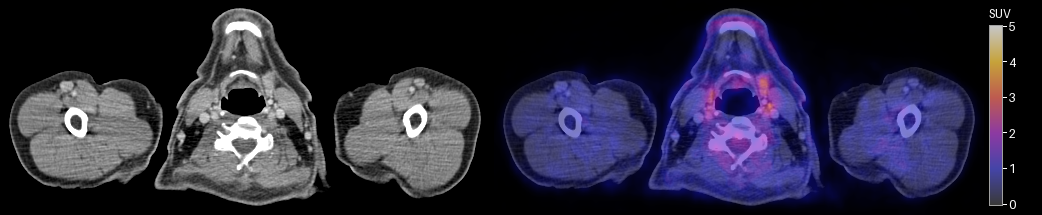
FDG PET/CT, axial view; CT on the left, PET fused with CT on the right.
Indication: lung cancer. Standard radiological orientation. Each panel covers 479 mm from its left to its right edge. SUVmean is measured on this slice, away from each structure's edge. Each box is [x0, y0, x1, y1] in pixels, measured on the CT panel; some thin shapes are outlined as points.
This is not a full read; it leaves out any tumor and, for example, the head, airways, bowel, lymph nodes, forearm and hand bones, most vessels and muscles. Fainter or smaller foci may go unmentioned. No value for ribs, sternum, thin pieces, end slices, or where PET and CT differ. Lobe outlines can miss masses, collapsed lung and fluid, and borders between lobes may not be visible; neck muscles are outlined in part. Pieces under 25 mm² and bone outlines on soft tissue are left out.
Level of the middle cervical spine.
[{"structure": "left deep back muscles (part)", "location": "[251, 155, 275, 177]", "uptake": "SUVmean 1.4"}, {"structure": "right deep back muscles (part)", "location": "[211, 156, 232, 174]", "uptake": "SUVmean 1.1"}, {"structure": "left humerus", "location": "[404, 104, 427, 136]", "uptake": "SUVmean 1.0"}, {"structure": "right humerus", "location": "[64, 107, 86, 136]", "uptake": "SUVmean 0.8"}, {"structure": "cervical vertebrae (parts of two levels)", "location": "[239, 116, 257, 125] and outline 233,124 248,132 259,128 261,138 272,136 272,146 256,152 240,169 241,157 230,149 215,146 216,139 221,137 218,132 229,135 230,130 224,126"}]